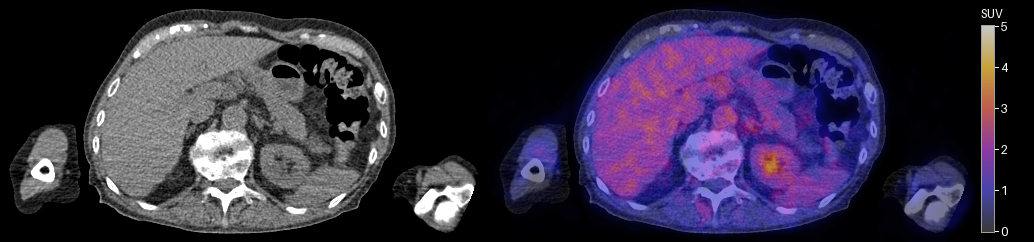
18F-FDG PET/CT, transverse slice; left: CT; right: fused PET/CT.
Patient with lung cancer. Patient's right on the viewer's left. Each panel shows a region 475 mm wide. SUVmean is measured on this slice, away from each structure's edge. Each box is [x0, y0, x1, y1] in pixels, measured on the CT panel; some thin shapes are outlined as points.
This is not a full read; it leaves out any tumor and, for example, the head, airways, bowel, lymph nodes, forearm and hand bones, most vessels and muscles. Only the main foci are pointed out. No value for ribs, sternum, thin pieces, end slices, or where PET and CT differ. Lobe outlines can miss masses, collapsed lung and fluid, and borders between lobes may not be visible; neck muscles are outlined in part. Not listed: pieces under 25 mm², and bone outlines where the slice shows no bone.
Abdominal level.
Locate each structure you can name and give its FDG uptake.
Left adrenal gland: [253, 117, 271, 128]. The right adrenal gland is at [186, 126, 195, 136]. Left kidney [261, 144, 309, 188]: SUVmean 2.1. Liver [101, 37, 280, 196]: SUVmean 2.0. Pancreas outline 258,90 271,92 294,106 305,120 306,139 317,138 328,149 316,153 308,143 289,136 281,128 281,121 272,117: SUVmean 1.6. The spleen is at [289, 166, 358, 205], SUVmean 1.7. The stomach is at [239, 61, 305, 100], SUVmean 1.2. The aorta is at [222, 104, 246, 128], SUVmean 2.2. The inferior vena cava is at [189, 100, 214, 122], SUVmean 2.0. Portal and splenic vein at [195, 84, 225, 96] and [272, 118, 281, 131]. Left deep back muscles, [230, 201, 285, 226], SUVmean 1.0. Right deep back muscles [166, 198, 220, 223]: SUVmean 1.1. The left humerus is at [415, 183, 473, 213], SUVmean 0.4. Right humerus, [31, 159, 54, 182], SUVmean 0.4. Vertebrae (parts of two levels), [200, 132, 234, 148] and [200, 152, 250, 179] and outline 242,184 263,197 252,196 251,202 247,202 243,196 232,197 224,213 221,198 204,193 214,187 228,194, SUVmean 1.4. Right ribs at [109, 78, 118, 96] and [98, 110, 103, 125] and [93, 137, 98, 151] and [107, 178, 117, 193] and [139, 203, 154, 208]. The left ribs are at [376, 88, 385, 102] and [381, 121, 386, 136] and [370, 147, 375, 162] and [329, 194, 345, 206] and [287, 207, 306, 213].